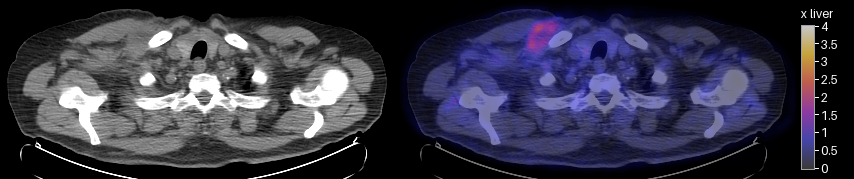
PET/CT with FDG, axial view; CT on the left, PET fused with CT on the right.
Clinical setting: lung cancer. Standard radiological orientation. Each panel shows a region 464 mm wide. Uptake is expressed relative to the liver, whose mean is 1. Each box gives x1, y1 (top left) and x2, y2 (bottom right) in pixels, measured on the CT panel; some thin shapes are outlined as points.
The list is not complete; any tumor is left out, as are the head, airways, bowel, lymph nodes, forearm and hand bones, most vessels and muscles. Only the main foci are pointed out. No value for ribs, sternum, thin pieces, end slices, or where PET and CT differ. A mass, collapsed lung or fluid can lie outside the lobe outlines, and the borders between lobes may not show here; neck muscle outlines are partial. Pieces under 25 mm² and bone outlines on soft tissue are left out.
Lower neck and top of the chest.
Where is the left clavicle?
At x1=226 y1=35 x2=248 y2=50.
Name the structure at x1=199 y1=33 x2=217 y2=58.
Left thyroid lobe.
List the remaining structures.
Right humerus: x1=59 y1=85 x2=72 y2=96
Right deep back muscles: x1=174 y1=109 x2=200 y2=131; mean uptake 0.4 times the liver's
Right ribs: x1=141 y1=74 x2=154 y2=85 and x1=138 y1=94 x2=180 y2=109
Right scapula: x1=59 y1=86 x2=107 y2=143; mean uptake 0.5 times the liver's
Right thyroid lobe: x1=177 y1=34 x2=198 y2=58
Vertebrae (parts of two levels): x1=189 y1=74 x2=219 y2=91 and x1=210 y1=90 x2=235 y2=110 and x1=172 y1=94 x2=197 y2=110
Left ribs: x1=251 y1=72 x2=265 y2=84 and x1=228 y1=91 x2=266 y2=108
Left deep back muscles: x1=211 y1=108 x2=233 y2=132; mean uptake 0.5 times the liver's
Left humerus: x1=318 y1=67 x2=349 y2=100; mean uptake 0.2 times the liver's
Left scapula: outline 297,86 304,91 318,86 326,97 334,101 317,109 323,124 311,136 307,136 305,132 315,120 314,109 292,99 291,92; mean uptake 0.4 times the liver's
Right clavicle: x1=147 y1=32 x2=170 y2=49
A focus of increased uptake lies in the lower neck, right of the midline, at x1=128 y1=22 x2=155 y2=49; peak uptake 2.1 times the liver's mean.